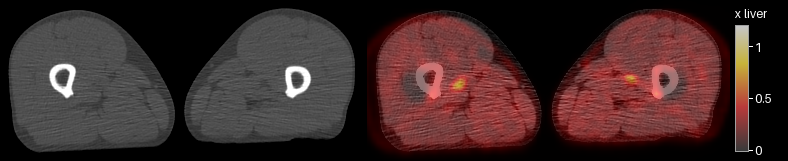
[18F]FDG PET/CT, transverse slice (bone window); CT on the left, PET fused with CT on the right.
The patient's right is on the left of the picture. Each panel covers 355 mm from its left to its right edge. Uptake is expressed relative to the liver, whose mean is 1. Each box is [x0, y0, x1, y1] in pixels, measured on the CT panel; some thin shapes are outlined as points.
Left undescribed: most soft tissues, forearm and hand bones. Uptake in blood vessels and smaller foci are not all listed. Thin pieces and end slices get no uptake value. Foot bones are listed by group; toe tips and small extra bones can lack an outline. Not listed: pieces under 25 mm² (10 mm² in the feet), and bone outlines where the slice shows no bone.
Thigh level.
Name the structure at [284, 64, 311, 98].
Left femur, mean uptake 0.2 times the liver's.
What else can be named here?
Right femur: [48, 62, 76, 98]; mean uptake 0.2 times the liver's